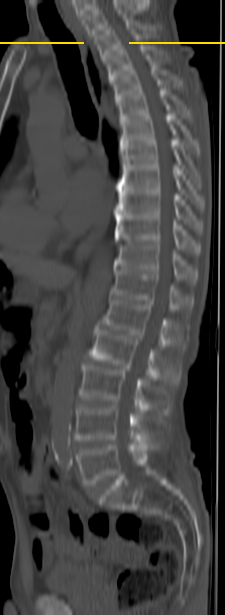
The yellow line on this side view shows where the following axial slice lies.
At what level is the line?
The slice is at T2.
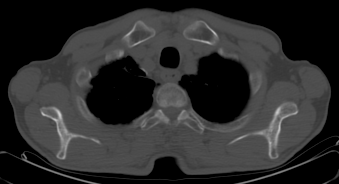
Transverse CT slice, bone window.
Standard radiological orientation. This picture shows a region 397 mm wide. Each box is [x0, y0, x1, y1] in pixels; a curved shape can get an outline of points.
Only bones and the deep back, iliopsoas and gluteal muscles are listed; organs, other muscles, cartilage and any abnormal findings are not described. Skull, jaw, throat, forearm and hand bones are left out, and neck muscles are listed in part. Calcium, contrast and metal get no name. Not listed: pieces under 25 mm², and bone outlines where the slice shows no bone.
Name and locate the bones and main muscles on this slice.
Structures:
- T2 vertebra: [156, 84, 186, 106]
- Part of T3: [177, 110, 202, 132] and [142, 110, 167, 129]
- Left 1st rib: [219, 48, 238, 57]
- Left 2nd rib: [249, 75, 260, 93]
- Left 3rd rib: outline 190,105 195,114 214,125 227,125 247,115 248,118 240,127 233,130 212,130 202,127 189,114
- Right 1st rib: [106, 50, 123, 60]
- Right 2nd rib: [76, 69, 90, 86]
- Right 3rd rib: [78, 98, 93, 120] and [133, 106, 156, 126]
- Left clavicle: [184, 21, 220, 45]
- Right clavicle: [121, 21, 154, 47]
- Left scapula: outline 284,101 294,102 298,111 281,122 278,155 275,158 269,156 267,140 261,135 248,135 235,140 263,128 277,106
- Right scapula: outline 52,105 61,111 72,131 97,141 73,138 67,146 65,157 58,158 56,124 40,111 43,106
- Left deep back muscles: [173, 127, 199, 148]
- Right deep back muscles: [138, 125, 165, 145]